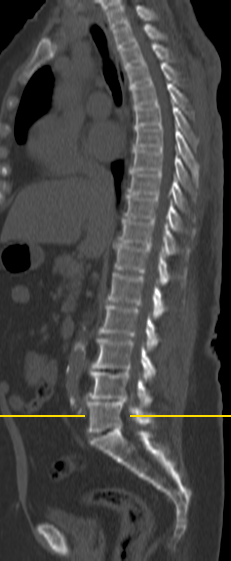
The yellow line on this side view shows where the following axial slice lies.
The line runs through the body of L5.
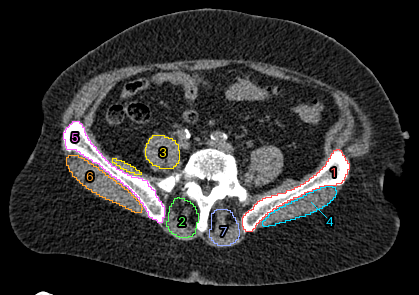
Transverse CT slice, soft-tissue window.
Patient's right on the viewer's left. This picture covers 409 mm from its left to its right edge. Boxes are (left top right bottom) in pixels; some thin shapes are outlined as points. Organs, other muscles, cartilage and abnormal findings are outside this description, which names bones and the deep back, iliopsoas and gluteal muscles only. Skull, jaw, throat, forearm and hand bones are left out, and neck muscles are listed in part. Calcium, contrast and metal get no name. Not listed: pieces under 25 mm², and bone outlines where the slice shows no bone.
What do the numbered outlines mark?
1: left ilium
2: right deep back muscles
3: right psoas and iliacus
4: left gluteus medius
5: right ilium
6: right gluteus medius
7: left deep back muscles
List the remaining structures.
L5 vertebra: (185 149 244 229)
Sacrum: (157 177 175 191)
Left psoas: (248 146 281 182)
Left iliacus: (268 181 295 192)